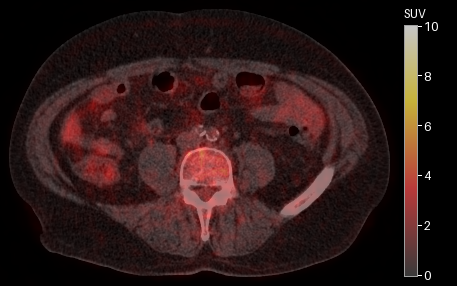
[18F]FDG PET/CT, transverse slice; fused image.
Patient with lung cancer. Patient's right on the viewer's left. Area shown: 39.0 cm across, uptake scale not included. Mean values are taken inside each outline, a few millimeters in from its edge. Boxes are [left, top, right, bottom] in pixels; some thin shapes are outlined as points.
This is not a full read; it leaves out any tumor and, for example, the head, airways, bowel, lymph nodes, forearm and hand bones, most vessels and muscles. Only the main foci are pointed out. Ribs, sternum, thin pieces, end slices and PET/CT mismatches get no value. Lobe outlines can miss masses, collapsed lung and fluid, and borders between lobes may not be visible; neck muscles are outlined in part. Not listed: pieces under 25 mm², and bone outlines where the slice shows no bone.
Level of the iliac crests.
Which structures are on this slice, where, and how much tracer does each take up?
Left common iliac artery at [206, 127, 218, 142]. The right common iliac artery is at [192, 124, 206, 136]. Right common iliac vein: [178, 135, 191, 148]. Inferior vena cava at [190, 137, 198, 145]. The left deep back muscles are at [213, 204, 272, 254], SUVmean 0.9. Right deep back muscles [139, 206, 198, 253]: SUVmean 0.9. The left psoas is at [236, 143, 272, 188], SUVmean 0.8. Right psoas, [139, 143, 175, 190], SUVmean 0.8. The left ilium is at outline 327,164 334,166 334,173 325,190 294,216 281,216 282,207 306,191, SUVmean 1.5. Vertebra, [179, 147, 237, 240], SUVmean 3.1.